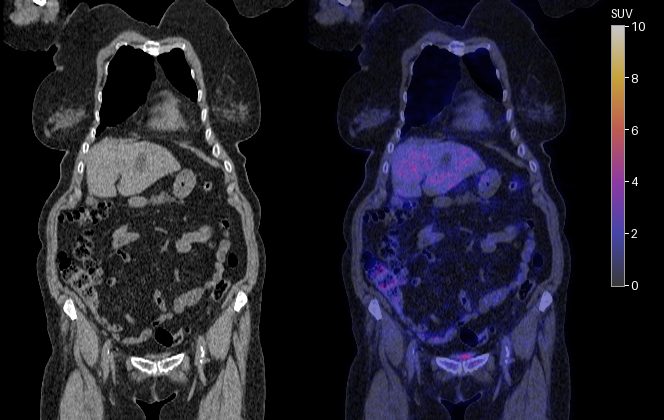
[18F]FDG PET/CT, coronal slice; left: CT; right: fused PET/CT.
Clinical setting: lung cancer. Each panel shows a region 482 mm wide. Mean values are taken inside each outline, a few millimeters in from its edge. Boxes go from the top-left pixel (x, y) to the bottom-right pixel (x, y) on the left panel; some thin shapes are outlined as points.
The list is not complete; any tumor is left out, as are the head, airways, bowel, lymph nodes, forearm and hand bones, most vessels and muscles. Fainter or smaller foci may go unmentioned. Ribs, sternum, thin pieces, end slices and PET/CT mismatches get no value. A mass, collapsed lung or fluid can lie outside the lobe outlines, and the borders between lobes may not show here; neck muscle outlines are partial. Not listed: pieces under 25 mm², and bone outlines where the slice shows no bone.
The plane lies in the front part of the trunk.
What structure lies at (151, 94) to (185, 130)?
Right ventricle, SUVmean 1.2.
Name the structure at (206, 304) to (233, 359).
Left iliopsoas, SUVmean 1.0.
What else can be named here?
Right ribs: (117, 43) to (125, 48) and (106, 64) to (107, 74) and (98, 92) to (100, 100) and (96, 112) to (99, 121) and (91, 129) to (95, 138) and (82, 142) to (87, 151) and (78, 161) to (81, 171)
Gallbladder: (85, 195) to (95, 205)
Sternum: (143, 41) to (160, 55)
Right external iliac or femoral artery: (101, 339) to (110, 368); SUVmean 1.5
Liver: (86, 139) to (179, 196); SUVmean 2.2
Stomach: (173, 169) to (195, 198) and (128, 195) to (146, 207); SUVmean 1.3
Left ilium: (234, 291) to (246, 310); SUVmean 1.6
Left upper lobe: (158, 49) to (196, 100); SUVmean 0.3
Right middle lobe: (96, 99) to (141, 134); SUVmean 0.6
Left pubic bone: (158, 352) to (183, 372); SUVmean 2.1
Urinary bladder: (146, 352) to (168, 359); peak SUV 4.7 in this picture
Left ribs: (183, 45) to (185, 48) and (190, 69) to (193, 78) and (197, 90) to (200, 100) and (202, 111) to (205, 121) and (206, 129) to (210, 138) and (212, 144) to (218, 155) and (225, 161) to (230, 170)
Right upper lobe: (102, 47) to (153, 102); SUVmean 0.4
Left external iliac or femoral artery: (198, 336) to (205, 361)
Right ilium: (63, 298) to (76, 320); SUVmean 1.6
Pancreas: (150, 191) to (174, 203); SUVmean 0.7
Right pubic bone: (131, 356) to (156, 374); SUVmean 2.0
Right humerus: (33, 0) to (45, 5)
Right iliopsoas: (78, 319) to (100, 365); SUVmean 1.0
Right femoral vein: (109, 352) to (113, 363)
Left femoral vein: (195, 341) to (201, 363)
Increased uptake in or close to the urinary bladder lies at (157, 354) to (163, 357); peak SUV 4.7 in this picture.